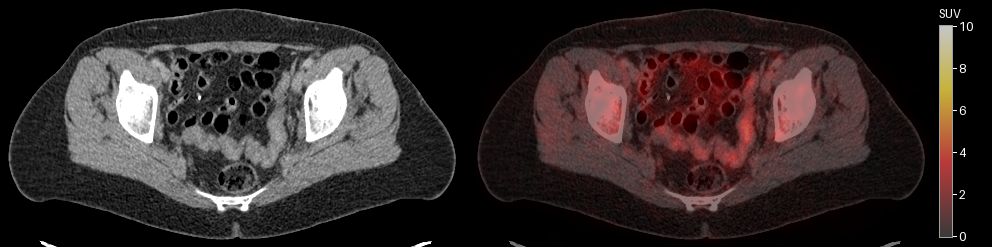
[18F]FDG PET/CT, transverse slice; left: CT; right: fused PET/CT.
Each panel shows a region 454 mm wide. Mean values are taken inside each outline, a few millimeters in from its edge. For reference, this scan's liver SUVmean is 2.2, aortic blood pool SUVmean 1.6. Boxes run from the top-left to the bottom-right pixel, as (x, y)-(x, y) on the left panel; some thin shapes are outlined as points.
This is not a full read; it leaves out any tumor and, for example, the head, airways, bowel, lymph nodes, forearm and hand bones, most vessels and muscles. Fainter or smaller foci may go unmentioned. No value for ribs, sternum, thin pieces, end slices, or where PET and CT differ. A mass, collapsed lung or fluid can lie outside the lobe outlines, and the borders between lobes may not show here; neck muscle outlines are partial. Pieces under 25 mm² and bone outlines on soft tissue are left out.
Pelvic level.
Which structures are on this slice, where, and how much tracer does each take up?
| Structure | Location | Uptake |
|---|---|---|
| left external iliac or femoral artery | (303, 57)-(313, 67) | - |
| right external iliac or femoral artery | (152, 59)-(159, 65) | - |
| left external iliac or femoral vein | (291, 68)-(303, 92) | - |
| right external iliac or femoral vein | (160, 66)-(170, 81) | - |
| left gluteus maximus | outline (386, 131) (391, 131) (396, 142) (396, 153) (387, 161) (340, 170) (293, 195) (272, 195) (275, 182) (292, 168) (334, 146) | SUVmean 0.5 |
| right gluteus maximus | outline (72, 126) (94, 139) (117, 143) (162, 163) (190, 185) (203, 202) (181, 201) (139, 179) (80, 161) (72, 152) (69, 141) | SUVmean 0.7 |
| left gluteus medius | (351, 73)-(393, 138) | SUVmean 0.7 |
| right gluteus medius | (66, 70)-(108, 138) | SUVmean 1.1 |
| left gluteus minimus | (338, 70)-(367, 132) | SUVmean 0.8 |
| right gluteus minimus | outline (98, 71) (102, 71) (105, 76) (106, 93) (113, 100) (123, 130) (117, 129) (107, 118) (92, 89) | SUVmean 1.0 |
| left iliopsoas | (304, 50)-(356, 81) | SUVmean 0.8 |
| right iliopsoas | (111, 50)-(159, 84) | SUVmean 1.0 |
| left ilium and acetabulum | (304, 68)-(345, 141) | SUVmean 1.8 |
| right ilium and acetabulum | (115, 71)-(157, 142) | SUVmean 1.9 |
| sacrum | outline (260, 190) (262, 190) (251, 197) (245, 210) (240, 209) (240, 202) (223, 204) (223, 209) (218, 209) (213, 199) (198, 192) (217, 197) (243, 197) | - |